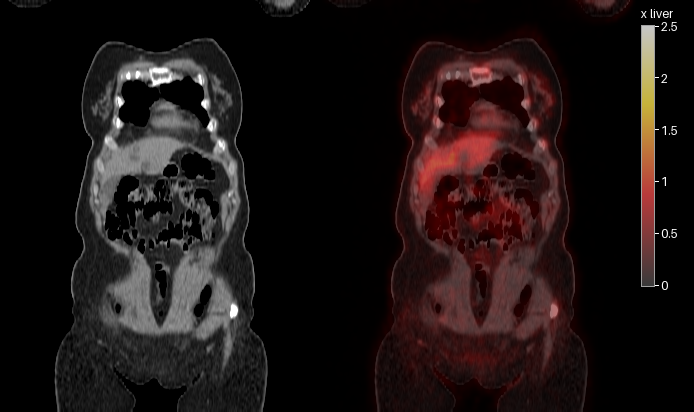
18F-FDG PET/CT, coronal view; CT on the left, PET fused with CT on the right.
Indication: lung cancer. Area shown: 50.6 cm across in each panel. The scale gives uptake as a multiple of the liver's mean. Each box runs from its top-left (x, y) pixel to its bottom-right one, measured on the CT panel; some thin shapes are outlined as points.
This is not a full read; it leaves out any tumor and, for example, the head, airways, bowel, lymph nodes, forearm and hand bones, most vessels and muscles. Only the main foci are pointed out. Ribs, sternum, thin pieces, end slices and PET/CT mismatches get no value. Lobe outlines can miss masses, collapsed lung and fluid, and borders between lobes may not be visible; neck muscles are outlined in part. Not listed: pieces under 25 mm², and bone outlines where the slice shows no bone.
The plane lies in the front part of the trunk.
| Structure | Location | Uptake |
|---|---|---|
| gallbladder | (100, 175) to (120, 199) | mean uptake 0.7 times the liver's |
| liver | (100, 137) to (182, 183) | here 0.7 times the whole liver's mean |
| right middle lobe | (120, 94) to (158, 124) | mean uptake 0.2 times the liver's |
| left upper lobe | (161, 78) to (208, 124) | mean uptake 0.2 times the liver's |
| right upper lobe | (122, 81) to (157, 99) | - |
| stomach | (160, 162) to (179, 177) | mean uptake 0.2 times the liver's |
| right ventricle | (159, 106) to (187, 127) | - |
| left ilium | (230, 306) to (237, 317) | - |
| sternum | (150, 69) to (171, 83) | - |
| right ribs | (116, 97) to (120, 105) and (113, 119) to (119, 127) and (106, 137) to (110, 139) | - |
| left ribs | (198, 75) to (202, 83) and (203, 100) to (207, 108) and (209, 119) to (215, 130) and (218, 140) to (224, 149) | - |